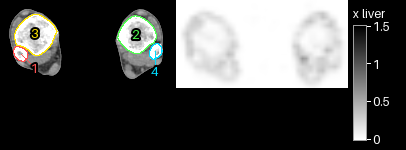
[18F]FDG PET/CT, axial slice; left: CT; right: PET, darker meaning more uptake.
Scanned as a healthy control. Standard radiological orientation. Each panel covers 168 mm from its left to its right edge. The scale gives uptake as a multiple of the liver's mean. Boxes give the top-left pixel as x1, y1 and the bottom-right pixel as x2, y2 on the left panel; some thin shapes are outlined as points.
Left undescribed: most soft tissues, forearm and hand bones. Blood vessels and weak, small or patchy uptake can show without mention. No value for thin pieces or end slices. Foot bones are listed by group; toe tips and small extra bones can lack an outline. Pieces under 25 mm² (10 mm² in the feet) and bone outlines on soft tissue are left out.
The slice passes through the lower legs.
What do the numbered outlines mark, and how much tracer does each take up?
1: right fibula
2: left tibia, mean uptake 0.1 times the liver's
3: right tibia, mean uptake 0.1 times the liver's
4: left fibula